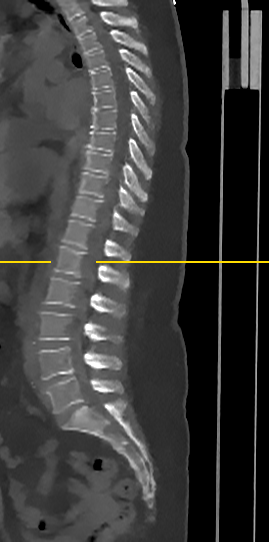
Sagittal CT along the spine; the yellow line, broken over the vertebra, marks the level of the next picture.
The line crosses the L1 vertebral body.
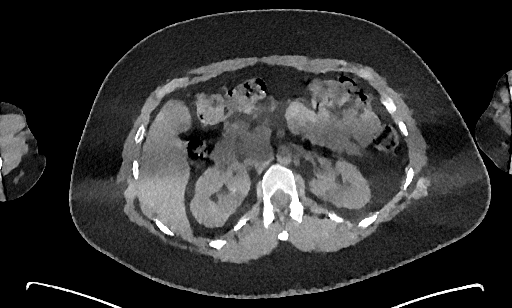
Axial CT, soft-tissue window.
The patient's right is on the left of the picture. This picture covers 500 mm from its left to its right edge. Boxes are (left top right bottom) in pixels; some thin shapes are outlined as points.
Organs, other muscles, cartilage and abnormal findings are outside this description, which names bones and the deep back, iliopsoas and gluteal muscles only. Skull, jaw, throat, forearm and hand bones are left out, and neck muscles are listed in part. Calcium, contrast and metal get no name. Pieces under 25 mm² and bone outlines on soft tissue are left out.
The L1 vertebra is at outline 273,165 292,171 298,201 315,208 305,210 300,221 288,206 292,194 281,189 269,196 274,207 268,224 265,226 262,221 262,176. Left 8th rib at (385 98 394 111). The left 9th rib is at (400 122 407 134). The left 10th rib is at (405 168 413 188). Left 11th rib: (358 215 376 225). The left 12th rib is at (328 214 342 221). Right 8th rib: (135 126 143 142). Right 9th rib: (132 162 137 177). Right 10th rib: (157 220 173 234). Right 11th rib: (209 240 225 247). Right 12th rib: (235 219 246 230). Right humerus: (0 157 2 169). The left deep back muscles are at (291 214 350 248). The right deep back muscles are at (224 222 277 259).